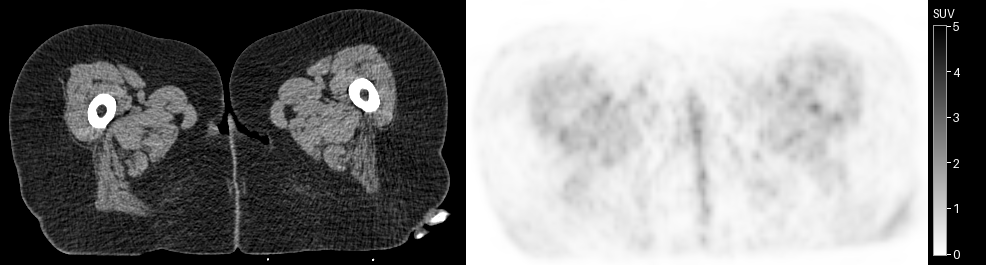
FDG PET/CT, axial view; CT on the left, PET in inverted gray scale on the right.
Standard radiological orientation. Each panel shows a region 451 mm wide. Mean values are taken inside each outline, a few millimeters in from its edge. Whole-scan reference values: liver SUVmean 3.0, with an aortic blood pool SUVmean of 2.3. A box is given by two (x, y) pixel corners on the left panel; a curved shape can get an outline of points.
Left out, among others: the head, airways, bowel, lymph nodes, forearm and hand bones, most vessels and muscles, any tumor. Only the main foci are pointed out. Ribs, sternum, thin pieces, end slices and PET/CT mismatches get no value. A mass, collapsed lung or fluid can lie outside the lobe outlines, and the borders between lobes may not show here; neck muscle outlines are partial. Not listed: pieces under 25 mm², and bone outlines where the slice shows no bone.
Level of the upper thighs, below the pelvic bones.
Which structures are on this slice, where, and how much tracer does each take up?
Anatomy and uptake:
- Right gluteus maximus: (96, 156)-(131, 204); SUVmean about 0.8
- Left femur: (349, 78)-(379, 112); SUVmean about 0.6
- Right femur: (88, 93)-(115, 128); SUVmean about 0.8